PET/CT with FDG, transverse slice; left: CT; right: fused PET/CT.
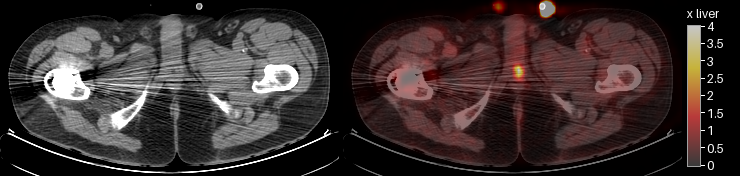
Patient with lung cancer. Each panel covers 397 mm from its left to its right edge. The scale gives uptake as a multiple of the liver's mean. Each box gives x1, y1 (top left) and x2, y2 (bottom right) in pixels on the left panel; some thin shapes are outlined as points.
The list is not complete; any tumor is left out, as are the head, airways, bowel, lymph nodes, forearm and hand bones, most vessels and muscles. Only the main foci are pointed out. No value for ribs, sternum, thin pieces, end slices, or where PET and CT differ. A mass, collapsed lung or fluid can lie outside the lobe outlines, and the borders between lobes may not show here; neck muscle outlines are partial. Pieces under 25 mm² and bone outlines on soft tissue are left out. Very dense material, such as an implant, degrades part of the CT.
Pelvic level.
The left gluteus maximus is at x1=213 y1=113 x2=276 y2=148, mean uptake 0.3 times the liver's. The right gluteus maximus is at outline 64,109 78,113 99,131 128,136 136,139 139,144 135,149 126,149 72,132 60,120 60,112, mean uptake 0.4 times the liver's. Left inferior pubic (ischiopubic) ramus and ischium at x1=209 y1=94 x2=230 y2=113. Right inferior pubic (ischiopubic) ramus and ischium, outline 147,85 150,87 137,112 122,127 114,127 110,116 136,101, mean uptake 0.5 times the liver's. The left femur is at x1=253 y1=64 x2=298 y2=93, mean uptake 0.5 times the liver's. Right femur, x1=44 y1=68 x2=89 y2=99, mean uptake 0.5 times the liver's.
There is increased uptake outside the named organs at x1=196 y1=0 x2=212 y2=17, x1=171 y1=65 x2=179 y2=77 and x1=153 y1=4 x2=157 y2=8 (highest among them: peak above 4 times the liver's mean, the top of the scale).